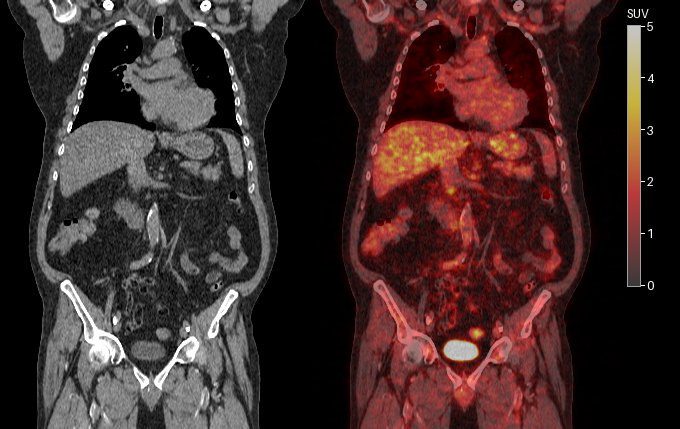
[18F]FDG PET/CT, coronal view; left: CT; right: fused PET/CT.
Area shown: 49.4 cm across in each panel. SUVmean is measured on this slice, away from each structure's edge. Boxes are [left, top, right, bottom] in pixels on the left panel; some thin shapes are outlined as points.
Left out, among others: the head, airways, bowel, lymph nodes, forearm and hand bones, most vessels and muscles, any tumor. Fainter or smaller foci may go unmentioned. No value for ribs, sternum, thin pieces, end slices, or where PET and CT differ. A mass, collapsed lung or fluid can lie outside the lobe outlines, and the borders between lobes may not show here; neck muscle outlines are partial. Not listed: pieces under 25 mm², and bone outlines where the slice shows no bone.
The plane lies in the middle of the trunk.
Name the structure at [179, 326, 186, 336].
Left external iliac or femoral vein.
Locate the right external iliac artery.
At [112, 311, 120, 323].
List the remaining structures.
Right ilium and acetabulum: outline 65,279 68,279 74,288 78,299 94,322 95,327 101,332 111,333 119,341 125,359 119,362 112,362 101,347 87,342 81,317 72,300 60,287 60,283; SUVmean 1.4
Stomach: [164, 133, 213, 158]; SUVmean 2.3; in or next to it: peak SUV 4.4 in this picture
Right femur: [89, 345, 108, 362]; SUVmean 0.6
Left adrenal gland: [180, 174, 185, 177]
Left ventricle: [175, 90, 205, 121]; SUVmean 1.9
Left femur: [197, 352, 201, 355]
Left ilium: outline 230,288 233,288 237,295 219,317 216,334 209,338 208,330 211,322 222,308; SUVmean 1.4
Right upper lobe: [88, 26, 141, 76]; SUVmean 0.6
Left iliopsoas: outline 222,294 224,296 223,304 211,318 204,333 208,343 208,346 205,347 199,337 191,332 191,318 198,315 and [208, 348, 221, 379]; SUVmean 1.0
Right iliac artery: [129, 251, 152, 269]; SUVmean 2.1
Left hip bone: outline 191,335 195,337 198,343 191,361 173,362 161,382 160,389 158,389 154,385 154,377 173,359 182,341; SUVmean 1.4
Right clavicle: [103, 0, 112, 10]
Pancreas: [189, 165, 221, 181]; SUVmean 1.7
Myocardium: outline 187,84 196,84 210,92 214,97 215,111 212,117 204,125 196,126 195,128 179,128 173,123 173,120 175,122 194,122 205,113 205,97 193,91 185,91; SUVmean 1.2
Inferior vena cava: [126, 127, 148, 190] and [142, 107, 155, 121]; SUVmean 2.0
Left clavicle: [200, 0, 209, 10]
Left gluteus minimus: [227, 303, 233, 314]
Portal and splenic vein: [180, 161, 199, 168]
Right pubic bone: [133, 367, 147, 389]
Right humerus: [49, 0, 75, 21]; SUVmean 0.9
Right gluteus minimus: [65, 296, 78, 338]; SUVmean 0.9
Spleen: [217, 129, 243, 177]
Left ribs: [194, 22, 204, 25] and [212, 34, 219, 38] and [224, 49, 228, 57] and [229, 67, 232, 74] and [232, 82, 237, 91] and [234, 97, 238, 106] and [236, 114, 240, 125] and [244, 137, 248, 145] and [248, 161, 251, 169] and [249, 184, 253, 192]
Right lower lobe: [71, 84, 153, 130]; SUVmean 0.5
Right iliopsoas: [78, 290, 110, 331] and [79, 362, 92, 387]; SUVmean 1.0
Right external iliac vein: [114, 322, 120, 332]
Vertebra: [162, 0, 166, 1]
Left external iliac artery: [183, 320, 188, 331]
Left lower lobe: [208, 122, 240, 134]
Pulmonary artery: [138, 58, 179, 78]; SUVmean 1.5
Right middle lobe: [87, 77, 135, 96]; SUVmean 0.9
Left upper lobe: [182, 28, 235, 123]; SUVmean 0.6
Right atrium: [144, 105, 153, 115]
Aorta: [146, 202, 158, 243] and [151, 41, 172, 57]; SUVmean 1.6
Right ribs: [114, 21, 125, 25] and [97, 32, 106, 38] and [90, 47, 94, 53] and [83, 64, 87, 70] and [81, 77, 85, 85] and [78, 90, 82, 98] and [73, 105, 78, 115] and [67, 122, 71, 132] and [58, 144, 63, 154] and [53, 170, 56, 179] and [48, 202, 49, 209]
Urinary bladder: [131, 341, 164, 361]; peak above SUV 5, the top of the scale
Left atrium: [144, 81, 182, 119]; SUVmean 1.7
Liver: [60, 122, 135, 196] and [142, 133, 153, 154]; SUVmean 2.4
Right gluteus medius: [54, 302, 66, 338]; SUVmean 1.0